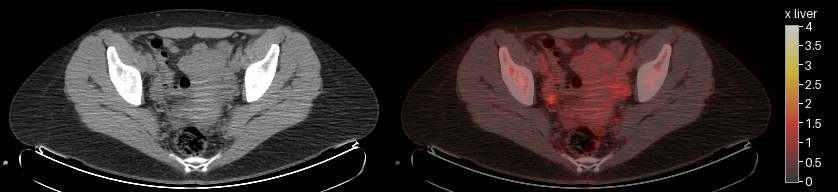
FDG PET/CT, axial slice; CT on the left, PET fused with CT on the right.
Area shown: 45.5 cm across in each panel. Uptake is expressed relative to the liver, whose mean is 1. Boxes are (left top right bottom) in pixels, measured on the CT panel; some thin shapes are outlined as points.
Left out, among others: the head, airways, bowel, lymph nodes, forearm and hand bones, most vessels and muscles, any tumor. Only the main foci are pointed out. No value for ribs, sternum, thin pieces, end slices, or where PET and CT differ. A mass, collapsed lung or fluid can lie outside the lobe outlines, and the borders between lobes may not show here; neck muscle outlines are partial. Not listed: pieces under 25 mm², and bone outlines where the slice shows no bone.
Pelvis.
Outlined structures:
Left external iliac artery: (235 49 241 57)
Right external iliac artery: (145 53 152 61)
Left external iliac vein: (231 57 239 70)
Right external iliac vein: (148 61 154 74)
Left gluteus maximus: outline 309,96 310,109 303,118 275,131 243,156 236,159 227,156 236,138 260,115 288,101; mean uptake 0.2 times the liver's
Right gluteus maximus: outline 74,100 98,106 131,120 155,140 171,162 155,158 90,127 76,112; mean uptake 0.3 times the liver's
Left gluteus medius: (267 41 318 105); mean uptake 0.2 times the liver's
Right gluteus medius: (66 46 102 105); mean uptake 0.3 times the liver's
Left gluteus minimus: (268 43 292 95); mean uptake 0.2 times the liver's
Right gluteus minimus: (90 44 121 99); mean uptake 0.3 times the liver's
Left iliopsoas: (242 30 280 65); mean uptake 0.3 times the liver's
Right iliopsoas: (106 34 145 71); mean uptake 0.4 times the liver's
Left ilium: (245 45 279 101); mean uptake 0.6 times the liver's
Right ilium: (107 47 140 104); mean uptake 0.7 times the liver's
Sacrum: outline 171,154 183,160 188,158 210,159 216,155 219,156 209,162 205,166 205,170 200,166 190,167 187,171 181,162 170,156